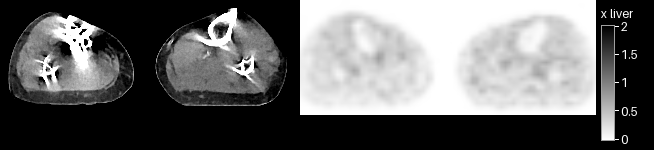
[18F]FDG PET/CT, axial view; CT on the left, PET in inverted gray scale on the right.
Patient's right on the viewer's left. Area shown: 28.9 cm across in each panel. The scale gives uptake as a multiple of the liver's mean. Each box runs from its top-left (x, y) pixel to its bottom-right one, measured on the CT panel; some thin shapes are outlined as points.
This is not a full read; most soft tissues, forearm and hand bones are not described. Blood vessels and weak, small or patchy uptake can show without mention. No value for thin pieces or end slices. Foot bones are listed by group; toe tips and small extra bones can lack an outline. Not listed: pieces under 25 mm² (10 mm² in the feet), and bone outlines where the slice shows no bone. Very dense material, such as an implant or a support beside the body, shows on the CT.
Lower legs.
Left fibula, (233, 56) to (253, 78), about 0.5 x liver. Right fibula (39, 58) to (57, 86): about 0.4 x liver. The left tibia is at (196, 8) to (236, 47), about 0.3 x liver. Right tibia (49, 16) to (92, 64): about 0.3 x liver.